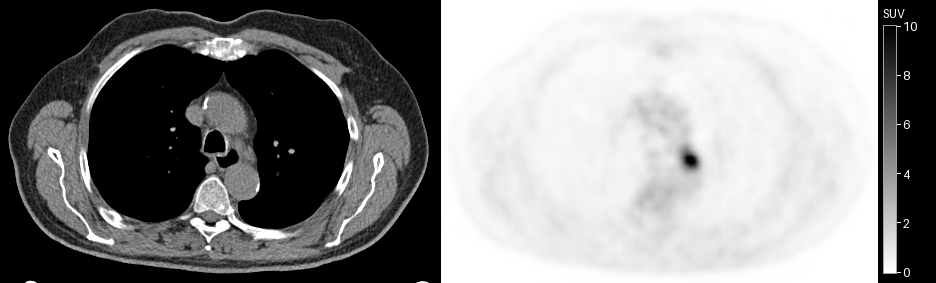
FDG PET/CT, axial slice; left: CT; right: PET, darker meaning more uptake.
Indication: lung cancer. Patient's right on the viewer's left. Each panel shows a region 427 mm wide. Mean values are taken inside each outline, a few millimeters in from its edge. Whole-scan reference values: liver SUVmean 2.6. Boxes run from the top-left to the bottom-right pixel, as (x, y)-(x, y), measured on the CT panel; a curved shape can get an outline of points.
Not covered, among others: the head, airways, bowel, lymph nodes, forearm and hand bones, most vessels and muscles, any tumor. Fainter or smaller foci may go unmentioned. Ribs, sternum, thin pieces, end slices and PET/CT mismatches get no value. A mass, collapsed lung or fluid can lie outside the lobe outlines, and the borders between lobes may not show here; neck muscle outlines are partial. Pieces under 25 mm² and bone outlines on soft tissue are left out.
Chest.
Left lower lobe (239, 194)-(318, 227): SUVmean 0.6, well below the liver. Left upper lobe (225, 52)-(349, 204): SUVmean 0.5, well below the liver. Right upper lobe (88, 46)-(223, 221): SUVmean 0.5, well below the liver. Aorta (205, 94)-(246, 133) and (225, 163)-(260, 199): SUVmean 1.8, below the liver. Left deep back muscles, (214, 232)-(253, 254), SUVmean 1.0. The right deep back muscles are at (165, 228)-(203, 250), SUVmean 0.9. Left scapula: outline (378, 153) (382, 155) (383, 164) (374, 178) (372, 193) (363, 207) (344, 225) (338, 243) (327, 245) (337, 237) (343, 221) (356, 212) (370, 192) (374, 172) (373, 159). Right scapula at outline (49, 148) (53, 148) (59, 152) (64, 169) (62, 183) (67, 202) (82, 217) (95, 235) (111, 239) (111, 243) (93, 240) (87, 237) (88, 230) (84, 222) (64, 200) (60, 184) (61, 168) (49, 155). The sternum is at (207, 38)-(238, 59). Vertebrae (parts of two levels), (194, 177)-(230, 214) and outline (193, 219) (211, 228) (223, 226) (227, 223) (229, 227) (214, 234) (208, 241) (207, 237) (191, 224) (190, 220) and (217, 220)-(226, 224), SUVmean 2.2. Right ribs at outline (133, 51) (132, 56) (110, 75) (88, 108) (91, 94) (100, 78) and (80, 152)-(90, 191) and (100, 209)-(126, 227). The left ribs are at (314, 71)-(341, 99) and (348, 117)-(357, 139) and (336, 163)-(350, 194) and outline (232, 209) (234, 216) (245, 225) (287, 234) (280, 238) (258, 238) (228, 219).
A focus of increased uptake lies in the chest, left of the midline, next to the aorta and the left upper lobe, at (239, 146)-(258, 170); peak above SUV 10, the top of the scale.